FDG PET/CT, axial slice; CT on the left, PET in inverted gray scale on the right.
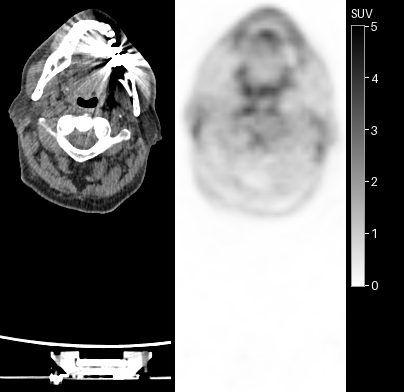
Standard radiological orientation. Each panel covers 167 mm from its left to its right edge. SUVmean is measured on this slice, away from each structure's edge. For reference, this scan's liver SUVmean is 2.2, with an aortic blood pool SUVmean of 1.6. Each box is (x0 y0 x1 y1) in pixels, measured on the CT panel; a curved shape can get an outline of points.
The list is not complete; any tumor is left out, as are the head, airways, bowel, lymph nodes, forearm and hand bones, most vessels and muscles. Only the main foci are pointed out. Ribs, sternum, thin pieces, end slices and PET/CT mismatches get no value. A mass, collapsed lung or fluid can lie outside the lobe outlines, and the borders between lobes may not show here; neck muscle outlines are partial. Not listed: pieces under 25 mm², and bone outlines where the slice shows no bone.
Level of the upper cervical spine.
[{"structure": "cervical vertebrae (parts of two levels)", "location": "outline 64,116 74,119 74,127 61,136 76,150 86,151 98,143 96,117 106,119 110,137 127,130 129,138 108,144 86,160 75,160 65,152 56,136 59,135 59,119 and (75 116 92 130) and (39 119 44 126)", "uptake": "mean SUV 1.7"}]
There is a focus of increased uptake at the level of the upper neck, near the midline, in front of the spine (SUV up to 3.7 here), at (68 84 103 96). Focal uptake at the level of the upper neck, over 4 cm in front of the spine, near the midline, at (85 31 98 40): SUV up to 3.5 here.